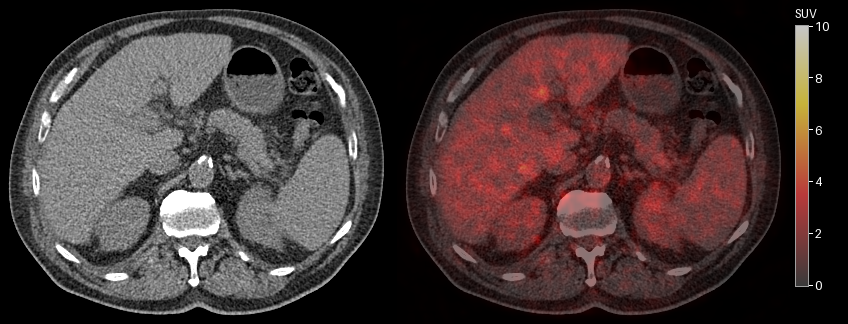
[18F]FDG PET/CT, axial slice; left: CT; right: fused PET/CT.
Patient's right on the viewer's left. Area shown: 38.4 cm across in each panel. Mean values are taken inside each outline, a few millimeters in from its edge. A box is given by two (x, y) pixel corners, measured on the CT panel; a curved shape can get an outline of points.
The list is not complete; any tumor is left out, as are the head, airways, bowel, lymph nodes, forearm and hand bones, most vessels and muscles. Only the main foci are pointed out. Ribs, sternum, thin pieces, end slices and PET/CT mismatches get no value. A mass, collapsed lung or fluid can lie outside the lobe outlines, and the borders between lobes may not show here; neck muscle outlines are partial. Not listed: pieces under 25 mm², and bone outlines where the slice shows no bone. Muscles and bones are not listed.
Abdomen.
Structures:
Left adrenal gland: (227, 168)-(247, 181)
Left kidney: (238, 188)-(277, 244); SUVmean about 2.4, above the liver
Right kidney: (98, 197)-(149, 249); SUVmean about 1.9, similar to the liver
Liver: (41, 31)-(232, 244); SUVmean about 2.0
Pancreas: (208, 110)-(275, 176); SUVmean about 1.6, below the liver
Spleen: (265, 134)-(349, 250); SUVmean about 1.6, below the liver
Stomach: (222, 45)-(284, 113); SUVmean about 0.8, below the liver
Aorta: (188, 160)-(214, 187); SUVmean about 1.7, similar to the liver
Inferior vena cava: (148, 151)-(178, 173); SUVmean about 1.9, similar to the liver
Portal and splenic vein: (133, 108)-(160, 123) and (155, 80)-(166, 95); SUVmean about 0.8, below the liver